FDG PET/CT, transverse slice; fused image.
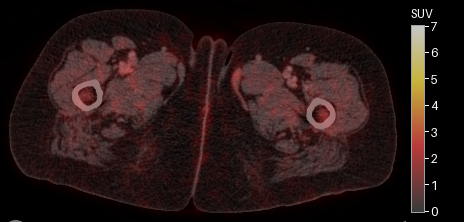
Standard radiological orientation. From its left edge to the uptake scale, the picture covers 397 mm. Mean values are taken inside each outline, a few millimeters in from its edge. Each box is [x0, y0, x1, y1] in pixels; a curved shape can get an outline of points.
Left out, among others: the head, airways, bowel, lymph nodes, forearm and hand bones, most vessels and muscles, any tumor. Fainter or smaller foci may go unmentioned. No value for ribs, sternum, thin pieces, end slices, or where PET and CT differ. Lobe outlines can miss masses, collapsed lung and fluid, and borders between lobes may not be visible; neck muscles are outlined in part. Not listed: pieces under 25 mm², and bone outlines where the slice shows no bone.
Upper thighs.
Left gluteus maximus, [280, 142, 341, 176], SUVmean about 0.5. The right gluteus maximus is at [60, 124, 110, 161], SUVmean about 0.6. Left femur, [307, 98, 335, 128], SUVmean about 1.1. Right femur, [72, 79, 102, 110], SUVmean about 1.0.